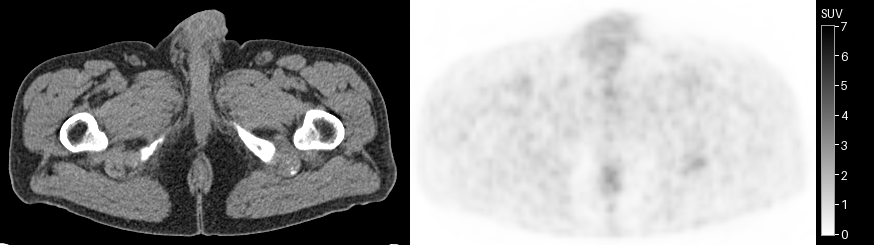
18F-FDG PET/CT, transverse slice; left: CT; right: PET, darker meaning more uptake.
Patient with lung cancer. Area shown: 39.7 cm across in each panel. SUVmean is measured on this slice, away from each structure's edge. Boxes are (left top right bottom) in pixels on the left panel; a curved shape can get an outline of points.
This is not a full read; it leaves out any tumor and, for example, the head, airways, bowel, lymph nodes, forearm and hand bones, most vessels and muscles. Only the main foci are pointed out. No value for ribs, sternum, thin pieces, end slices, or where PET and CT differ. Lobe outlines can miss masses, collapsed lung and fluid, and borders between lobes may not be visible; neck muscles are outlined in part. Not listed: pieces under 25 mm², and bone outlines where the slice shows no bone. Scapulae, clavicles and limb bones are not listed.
Pelvis.
[{"structure": "left gluteus maximus", "location": "(229 160 372 216)", "uptake": "mean SUV 0.6"}, {"structure": "right gluteus maximus", "location": "(42 164 167 217)", "uptake": "mean SUV 0.7"}, {"structure": "left pelvic bone", "location": "(236 126 275 160)", "uptake": "mean SUV 0.8"}, {"structure": "right pelvic bone", "location": "(142 138 161 159)"}]